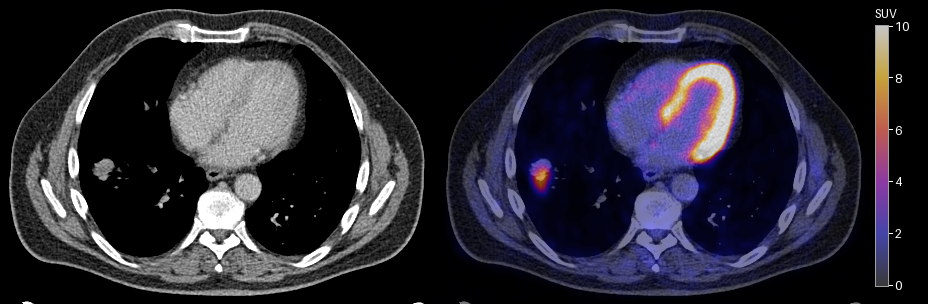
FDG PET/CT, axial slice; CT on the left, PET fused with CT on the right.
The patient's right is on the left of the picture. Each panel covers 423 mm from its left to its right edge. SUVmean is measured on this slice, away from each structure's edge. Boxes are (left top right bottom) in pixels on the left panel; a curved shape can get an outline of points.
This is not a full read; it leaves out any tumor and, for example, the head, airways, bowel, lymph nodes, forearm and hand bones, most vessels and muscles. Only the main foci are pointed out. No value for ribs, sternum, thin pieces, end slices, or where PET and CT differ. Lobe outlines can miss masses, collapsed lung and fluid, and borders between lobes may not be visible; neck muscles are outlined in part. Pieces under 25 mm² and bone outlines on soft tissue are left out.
Chest.
[{"structure": "left lower lobe", "location": "(246 119 359 255)", "uptake": "SUVmean 0.5"}, {"structure": "right lower lobe", "location": "(79 130 207 257)", "uptake": "SUVmean 0.4"}, {"structure": "right middle lobe", "location": "(82 39 202 140)", "uptake": "SUVmean 0.4"}, {"structure": "left upper lobe", "location": "(296 45 353 140)", "uptake": "SUVmean 0.3"}, {"structure": "myocardium", "location": "outline 266,61 284,61 295,68 302,95 298,121 287,146 271,155 260,155 260,150 280,137 288,121 292,106 292,82 288,73 279,67 266,70 251,91 247,106 230,122 230,126 226,126 225,114 243,81", "uptake": "above SUV 10, the top of the scale"}, {"structure": "left atrium", "location": "(203 130 256 166)", "uptake": "SUVmean 1.9"}, {"structure": "right atrium", "location": "(168 93 222 149)", "uptake": "SUVmean 1.6"}, {"structure": "left ventricle", "location": "(229 68 291 150)", "uptake": "SUVmean 5.1"}, {"structure": "right ventricle", "location": "(189 56 265 118)", "uptake": "SUVmean 2.3"}, {"structure": "aorta", "location": "(234 173 261 201)", "uptake": "SUVmean 1.5"}, {"structure": "left deep back muscles", "location": "(225 248 267 275)", "uptake": "SUVmean 1.0"}, {"structure": "right deep back muscles", "location": "(172 247 215 274)", "uptake": "SUVmean 1.2"}, {"structure": "left scapula", "location": "(370 182 393 214)"}, {"structure": "right scapula", "location": "(42 180 65 216)"}, {"structure": "sternum", "location": "(191 27 242 42)"}, {"structure": "vertebrae (parts of three levels)", "location": "(198 193 242 229) and (201 233 212 240) and (226 236 237 242) and (200 238 239 257) and (215 264 220 271)"}, {"structure": "right ribs", "location": "(75 87 93 123) and (69 150 78 177) and (72 190 87 218) and (179 219 201 249) and (92 233 138 266)"}, {"structure": "left ribs", "location": "(348 93 362 130) and (357 162 367 192) and (342 205 356 234) and (236 222 259 251) and (292 247 327 266)"}]
Focal uptake in the right lung field, in or next to the right lower lobe, at (95 166 112 191): peak SUV 7.9 in this picture.